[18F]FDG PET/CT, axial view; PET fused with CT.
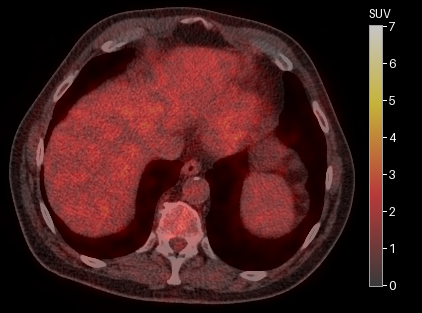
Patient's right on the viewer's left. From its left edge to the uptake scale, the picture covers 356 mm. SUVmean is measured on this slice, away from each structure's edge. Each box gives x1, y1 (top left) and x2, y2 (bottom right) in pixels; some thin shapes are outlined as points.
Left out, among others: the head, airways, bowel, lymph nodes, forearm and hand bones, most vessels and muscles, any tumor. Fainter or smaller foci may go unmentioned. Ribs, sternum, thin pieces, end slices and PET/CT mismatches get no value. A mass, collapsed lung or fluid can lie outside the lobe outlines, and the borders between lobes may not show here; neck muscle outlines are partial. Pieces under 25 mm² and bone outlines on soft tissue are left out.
Level of the lung bases and upper abdomen.
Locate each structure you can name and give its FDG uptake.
[{"structure": "liver", "location": "x1=44 y1=46 x2=238 y2=236", "uptake": "SUVmean 2.0"}, {"structure": "left lower lobe", "location": "outline 291,120 317,120 323,134 326,171 320,216 297,250 281,264 270,268 236,267 211,247 207,230 211,188 205,175 222,158 241,154 244,165 235,208 238,227 250,239 261,242 289,237 304,224 313,205 313,194 308,187 310,166 301,149 290,144 279,131 282,123", "uptake": "SUVmean 0.5"}, {"structure": "right lower lobe", "location": "outline 154,162 180,162 181,165 177,181 157,198 149,233 137,248 110,258 96,258 77,251 65,241 48,208 76,237 96,242 113,239 126,232 138,219 142,182 and x1=48 y1=108 x2=66 y2=133", "uptake": "SUVmean 0.7"}, {"structure": "right middle lobe", "location": "outline 121,51 127,51 127,56 120,65 77,94 66,108 56,107 88,62"}, {"structure": "left upper lobe", "location": "x1=281 y1=72 x2=317 y2=121", "uptake": "SUVmean 0.4"}, {"structure": "spleen", "location": "x1=241 y1=172 x2=294 y2=234", "uptake": "SUVmean 1.8"}, {"structure": "stomach", "location": "x1=253 y1=142 x2=283 y2=170"}, {"structure": "myocardium", "location": "x1=211 y1=97 x2=257 y2=150"}, {"structure": "right ventricle", "location": "x1=199 y1=108 x2=217 y2=117"}, {"structure": "aorta", "location": "x1=182 y1=177 x2=209 y2=204", "uptake": "SUVmean 1.6"}, {"structure": "inferior vena cava", "location": "x1=150 y1=135 x2=183 y2=159", "uptake": "SUVmean 1.6"}, {"structure": "left deep back muscles", "location": "x1=181 y1=262 x2=235 y2=288", "uptake": "SUVmean 0.8"}, {"structure": "right deep back muscles", "location": "x1=114 y1=257 x2=169 y2=284", "uptake": "SUVmean 0.8"}, {"structure": "vertebrae (parts of two levels)", "location": "x1=156 y1=202 x2=203 y2=254 and x1=168 y1=257 x2=183 y2=284", "uptake": "SUVmean 1.9"}, {"structure": "right ribs", "location": "x1=54 y1=77 x2=73 y2=99 and x1=37 y1=138 x2=43 y2=164 and x1=41 y1=202 x2=53 y2=231 and x1=136 y1=233 x2=155 y2=251 and x1=81 y1=255 x2=104 y2=265"}, {"structure": "left ribs", "location": "x1=313 y1=105 x2=327 y2=131 and x1=325 y1=166 x2=330 y2=187 and x1=304 y1=223 x2=320 y2=247 and x1=201 y1=238 x2=215 y2=258 and x1=242 y1=271 x2=266 y2=279"}]